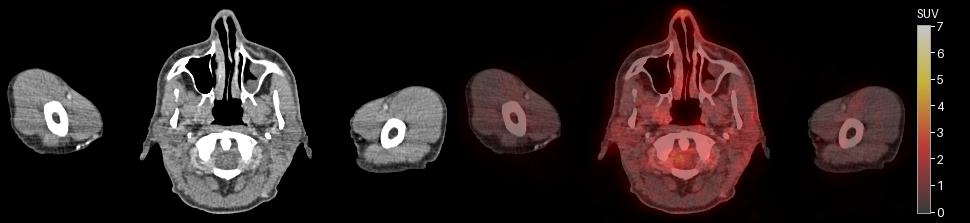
[18F]FDG PET/CT, axial slice; left: CT; right: fused PET/CT.
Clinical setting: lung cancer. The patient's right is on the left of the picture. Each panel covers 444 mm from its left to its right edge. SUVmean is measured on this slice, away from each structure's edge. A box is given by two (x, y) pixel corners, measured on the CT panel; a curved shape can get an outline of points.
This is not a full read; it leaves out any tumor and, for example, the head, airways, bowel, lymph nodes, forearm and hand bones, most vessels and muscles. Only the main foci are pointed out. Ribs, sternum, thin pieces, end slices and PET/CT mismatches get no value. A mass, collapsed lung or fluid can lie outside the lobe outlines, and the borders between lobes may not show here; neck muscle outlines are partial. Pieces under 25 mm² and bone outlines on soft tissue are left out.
Level of the upper cervical spine.
[{"structure": "left humerus", "location": "(381, 118)-(404, 148)", "uptake": "SUVmean about 0.8"}, {"structure": "right humerus", "location": "(44, 101)-(67, 135)", "uptake": "SUVmean about 0.8"}, {"structure": "cervical vertebrae (parts of two levels)", "location": "(196, 133)-(255, 159) and (221, 139)-(229, 148) and (215, 169)-(238, 178)"}]